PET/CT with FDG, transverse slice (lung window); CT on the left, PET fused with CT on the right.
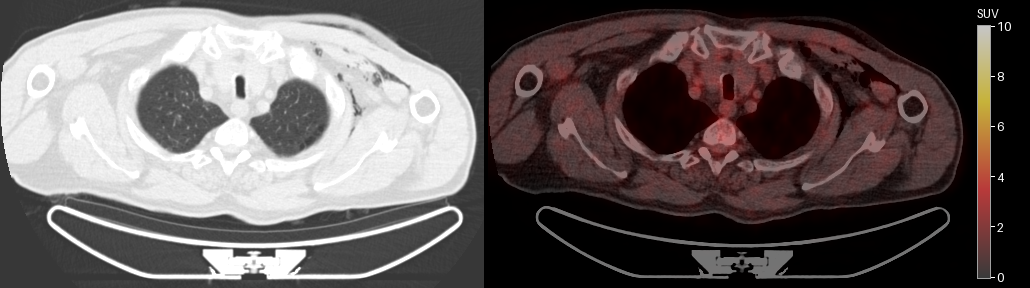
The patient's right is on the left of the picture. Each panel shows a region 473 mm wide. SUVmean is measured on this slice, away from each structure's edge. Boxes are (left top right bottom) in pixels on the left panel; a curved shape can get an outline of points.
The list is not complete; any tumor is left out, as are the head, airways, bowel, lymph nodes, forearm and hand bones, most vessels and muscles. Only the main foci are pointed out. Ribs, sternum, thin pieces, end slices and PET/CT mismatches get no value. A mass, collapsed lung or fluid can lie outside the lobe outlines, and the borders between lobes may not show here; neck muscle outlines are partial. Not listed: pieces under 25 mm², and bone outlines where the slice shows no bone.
Lower neck and top of the chest.
| Structure | Location | Uptake |
|---|---|---|
| left upper lobe | (251 79 328 156) | SUVmean 0.5 |
| right upper lobe | (137 65 223 153) | SUVmean 0.4 |
| left thyroid lobe | (239 64 266 94) | SUVmean 1.4 |
| right thyroid lobe | (215 62 238 91) | SUVmean 1.5 |
| left deep back muscles | (232 165 268 193) | SUVmean 0.9 |
| right deep back muscles | (186 162 222 192) | SUVmean 0.8 |
| left clavicle | (259 40 284 62) | SUVmean 1.0 |
| right clavicle | (201 35 220 57) | SUVmean 1.1 |
| left humerus | (410 90 439 122) | SUVmean 0.5 |
| right humerus | (27 64 54 97) | SUVmean 0.6 |
| left scapula | outline 383,132 396,140 390,150 371,152 348,176 323,188 315,188 316,183 328,183 354,167 | - |
| right scapula | outline 80,117 96,146 118,167 137,172 136,176 132,177 123,170 113,167 85,135 79,138 73,135 71,124 | - |
| sternum | (214 25 270 50) | - |
| vertebrae (parts of two levels) | (215 119 247 144) and (211 148 222 156) and (240 151 247 155) and (215 154 250 175) and (194 156 210 167) and (251 160 263 171) | SUVmean 1.9 |
| right ribs | (161 39 192 62) and (129 69 148 91) and outline 127,117 159,149 157,153 160,156 179,156 195,151 202,153 191,161 163,159 135,141 127,125 | - |
| left ribs | (291 53 313 78) and (326 77 344 116) and outline 318,154 320,154 319,158 313,162 290,170 271,168 265,163 269,161 274,166 281,162 300,162 | - |